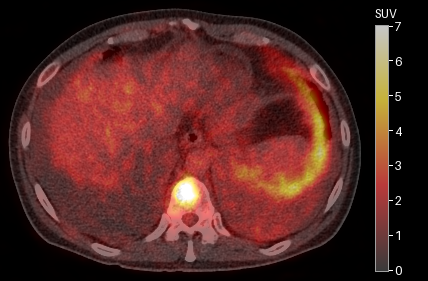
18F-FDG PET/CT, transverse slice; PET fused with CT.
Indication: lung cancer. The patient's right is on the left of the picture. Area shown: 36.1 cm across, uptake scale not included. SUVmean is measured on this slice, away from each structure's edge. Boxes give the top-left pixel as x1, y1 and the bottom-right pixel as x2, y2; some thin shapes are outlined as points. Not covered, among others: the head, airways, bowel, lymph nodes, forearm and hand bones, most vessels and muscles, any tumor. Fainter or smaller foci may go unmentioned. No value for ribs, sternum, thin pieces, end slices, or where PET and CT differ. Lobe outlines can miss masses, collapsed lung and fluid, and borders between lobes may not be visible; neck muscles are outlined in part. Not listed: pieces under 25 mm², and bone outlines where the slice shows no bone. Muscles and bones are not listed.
Abdomen.
Liver, x1=53 y1=60 x2=197 y2=164, SUVmean 2.3. The spleen is at x1=253 y1=136 x2=309 y2=175, SUVmean 2.1. The right ventricle is at x1=212 y1=66 x2=220 y2=73. The aorta is at x1=186 y1=150 x2=209 y2=175, SUVmean 2.4. Inferior vena cava x1=152 y1=110 x2=178 y2=136: SUVmean 1.6.
A focus of increased uptake lies in the spine, at x1=173 y1=177 x2=198 y2=207; peak above SUV 7, the top of the scale.
There is also increased uptake at x1=279 y1=110 x2=325 y2=195 and x1=309 y1=95 x2=313 y2=101 (highest among them: peak SUV 6.0 in this picture).